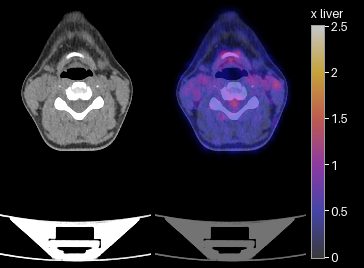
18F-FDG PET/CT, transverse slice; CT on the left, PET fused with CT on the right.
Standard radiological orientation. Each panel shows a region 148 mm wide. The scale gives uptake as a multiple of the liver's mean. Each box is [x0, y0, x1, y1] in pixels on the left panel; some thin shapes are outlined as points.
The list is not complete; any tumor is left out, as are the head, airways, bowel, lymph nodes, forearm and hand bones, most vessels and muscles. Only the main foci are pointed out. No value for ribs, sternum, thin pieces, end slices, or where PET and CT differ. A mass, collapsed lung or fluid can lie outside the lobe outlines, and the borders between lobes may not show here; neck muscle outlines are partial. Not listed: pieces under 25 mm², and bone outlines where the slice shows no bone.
The slice passes through the middle of the neck.
[{"structure": "cervical vertebrae (parts of two levels)", "location": "[72, 82, 85, 88] and [67, 88, 74, 99] and [86, 88, 91, 99] and [73, 94, 85, 99] and [55, 97, 63, 104] and [93, 97, 103, 102] and [55, 103, 101, 119]"}]